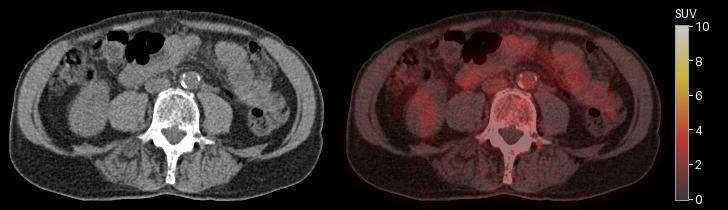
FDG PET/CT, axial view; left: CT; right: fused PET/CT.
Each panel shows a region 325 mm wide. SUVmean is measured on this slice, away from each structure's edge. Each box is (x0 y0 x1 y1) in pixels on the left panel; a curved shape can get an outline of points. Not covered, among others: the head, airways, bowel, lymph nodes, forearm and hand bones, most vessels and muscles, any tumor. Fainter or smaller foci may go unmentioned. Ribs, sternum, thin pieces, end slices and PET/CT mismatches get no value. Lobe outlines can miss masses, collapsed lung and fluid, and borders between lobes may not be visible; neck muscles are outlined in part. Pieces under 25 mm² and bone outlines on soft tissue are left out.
The slice passes through the abdomen.
Right kidney at (69 81 108 135). Aorta, (181 72 199 88), SUVmean 2.3. Inferior vena cava (146 78 170 92): SUVmean 1.9. The left deep back muscles are at (180 149 236 189), SUVmean 0.9. The right deep back muscles are at (100 147 165 188), SUVmean 0.8. Left psoas (200 92 230 134): SUVmean 0.9. The right psoas is at (109 92 147 129), SUVmean 0.9. The vertebra is at outline 166,90 191,95 196,104 199,134 211,141 204,145 194,142 191,148 177,156 173,183 166,182 168,156 163,147 155,145 153,138 145,142 140,137 151,126 155,103 160,93, SUVmean 2.1.